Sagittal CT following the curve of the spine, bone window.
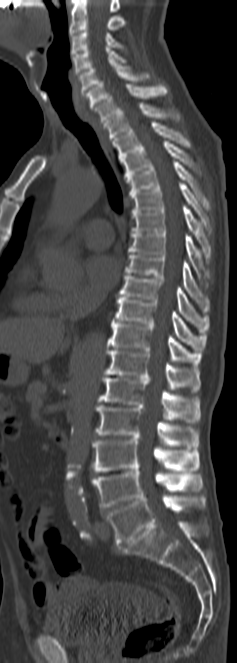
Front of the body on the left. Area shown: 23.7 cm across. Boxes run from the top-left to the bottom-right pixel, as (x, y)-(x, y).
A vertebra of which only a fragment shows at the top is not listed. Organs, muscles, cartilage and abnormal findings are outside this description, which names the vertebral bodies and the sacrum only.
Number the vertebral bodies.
Vertebral levels from the top down:
C2: (69, 0)-(88, 35) (cut by the top edge)
C3: (72, 36)-(88, 50)
C4: (74, 54)-(91, 69)
C5: (82, 72)-(96, 86)
C6: (89, 87)-(104, 101)
C7: (98, 101)-(116, 117)
T1: (106, 115)-(128, 134)
T2: (114, 133)-(139, 154)
T3: (123, 152)-(148, 173)
T4: (131, 171)-(157, 190)
T5: (135, 189)-(162, 209)
T6: (136, 213)-(165, 233)
T7: (134, 234)-(165, 254)
T8: (131, 257)-(163, 276)
T9: (123, 279)-(159, 299)
T10: (118, 300)-(156, 322)
T11: (112, 324)-(149, 347)
T12: (111, 351)-(146, 375)
L1: (104, 378)-(143, 404)
L2: (99, 408)-(139, 434)
L3: (95, 441)-(136, 470)
L4: (99, 471)-(142, 505)
L5: (108, 500)-(151, 538)
Sacrum and coccyx: (122, 522)-(215, 653)